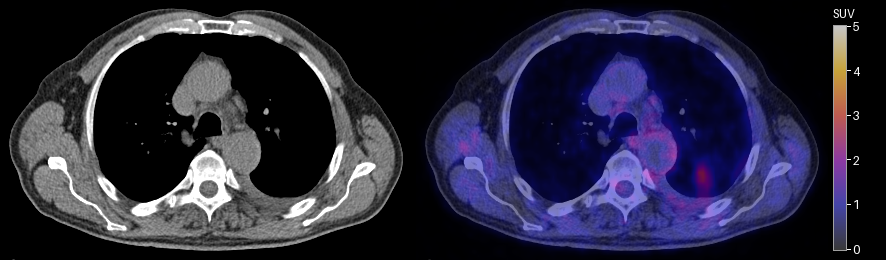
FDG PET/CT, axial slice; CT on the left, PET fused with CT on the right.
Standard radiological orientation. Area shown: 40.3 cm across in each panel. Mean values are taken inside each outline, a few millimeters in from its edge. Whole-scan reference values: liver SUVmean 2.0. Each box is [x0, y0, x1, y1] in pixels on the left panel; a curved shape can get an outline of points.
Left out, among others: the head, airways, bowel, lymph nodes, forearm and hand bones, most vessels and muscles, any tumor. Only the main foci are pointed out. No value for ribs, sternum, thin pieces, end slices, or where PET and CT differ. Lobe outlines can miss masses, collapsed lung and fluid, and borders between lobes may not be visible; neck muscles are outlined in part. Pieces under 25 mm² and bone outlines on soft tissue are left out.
The slice passes through the chest.
Outlined structures:
- Left lower lobe: [250, 165, 312, 195]; SUVmean 0.7, well below the liver
- Left upper lobe: [205, 34, 333, 185]; SUVmean 0.5, well below the liver
- Right upper lobe: [94, 34, 207, 201]; SUVmean 0.4, well below the liver
- Aorta: [188, 63, 230, 101] and [222, 131, 259, 173]; SUVmean 1.1, below the liver
- Left deep back muscles: [214, 205, 250, 230]; SUVmean 0.8
- Right deep back muscles: [170, 205, 204, 230]; SUVmean 0.8
- Left scapula: outline 365,162 372,163 374,167 351,181 345,198 334,208 304,225 304,221 316,217 325,208 335,205 341,199 347,190 353,171 359,164
- Right scapula: outline 51,157 60,157 65,161 72,188 80,197 99,208 109,221 124,228 108,228 107,221 94,206 75,196 70,189 66,174 58,168 49,166 48,160
- Sternum: [197, 20, 234, 33]
- Vertebrae (parts of two levels): [196, 151, 221, 162] and outline 194,160 200,168 224,166 223,184 230,199 217,205 209,219 207,211 195,202 185,202 179,207 171,205 174,197 189,194 193,188; SUVmean 1.0
- Right ribs: outline 140,36 141,41 118,55 102,75 93,105 90,147 87,114 94,85 113,53 119,51 126,42 132,43 and outline 188,171 191,175 190,184 177,189 169,203 165,199 160,201 156,210 147,215 134,213 133,209 140,203 152,202 168,194 and [99, 177, 116, 199]
- Left ribs: [295, 47, 330, 99] and [327, 145, 341, 182] and [227, 172, 238, 188] and [284, 199, 313, 218]